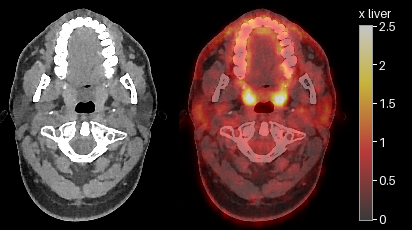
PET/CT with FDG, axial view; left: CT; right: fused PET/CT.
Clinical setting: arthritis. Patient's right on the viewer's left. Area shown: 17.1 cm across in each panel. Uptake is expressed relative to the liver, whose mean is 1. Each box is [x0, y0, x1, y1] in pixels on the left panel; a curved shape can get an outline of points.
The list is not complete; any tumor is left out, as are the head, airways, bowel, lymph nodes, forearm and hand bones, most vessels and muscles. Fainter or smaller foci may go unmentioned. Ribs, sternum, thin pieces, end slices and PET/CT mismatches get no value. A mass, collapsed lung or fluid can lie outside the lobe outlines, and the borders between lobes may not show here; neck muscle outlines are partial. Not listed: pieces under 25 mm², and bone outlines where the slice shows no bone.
Level of the upper cervical spine.
[{"structure": "cervical vertebrae (parts of two levels)", "location": "[60, 122, 74, 139] and outline 94,122 108,128 108,139 114,130 123,130 127,135 104,144 102,152 93,159 75,159 63,152 60,145 85,156 102,145 103,142 97,141 92,133 and [80, 122, 88, 135] and [42, 125, 54, 136]"}]
A focus of increased uptake lies at the level of the upper neck, left of the midline, in front of the spine, at [91, 84, 108, 105]; peak above 2.5 times the liver's mean, the top of the scale. There is a focus of increased uptake at the level of the upper neck, right of the midline, in front of the spine (peak above 2.5 times the liver's mean, the top of the scale), at [63, 87, 78, 104]. There is a focus of increased uptake at the level of the upper neck, over 4 cm in front of the spine (peak uptake 1.5 times the liver's mean), at [65, 19, 74, 24].